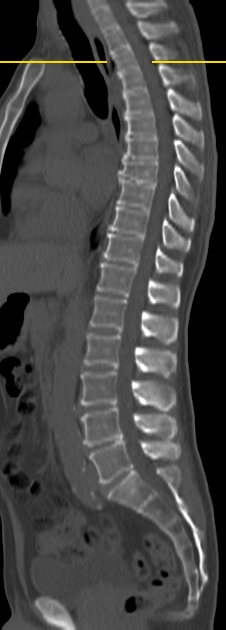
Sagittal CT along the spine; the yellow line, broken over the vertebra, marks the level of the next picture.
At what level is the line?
The line crosses the T3 vertebral body.
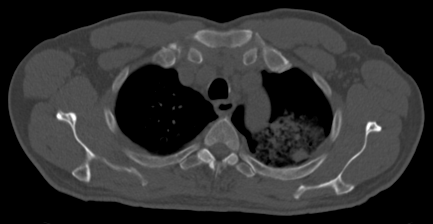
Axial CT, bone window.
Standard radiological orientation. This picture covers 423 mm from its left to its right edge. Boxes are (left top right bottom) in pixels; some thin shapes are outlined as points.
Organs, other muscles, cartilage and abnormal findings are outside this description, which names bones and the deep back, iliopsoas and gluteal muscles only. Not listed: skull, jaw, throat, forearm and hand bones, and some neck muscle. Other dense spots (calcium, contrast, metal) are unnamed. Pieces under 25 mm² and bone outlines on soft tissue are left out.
T3 vertebra at (204 117 238 148) and (203 156 232 176). Part of T4: (181 148 212 168) and (236 163 254 176) and (224 152 237 164). Left 1st rib at (269 48 291 71). Left 2nd rib at (313 74 331 96). Left 3rd rib: (330 111 340 141). Left 4th rib: outline 240,149 270,168 295,168 318,157 325,158 312,172 300,178 279,179 256,172 240,157. The right 1st rib is at (153 43 178 67). Right 2nd rib: (112 69 128 91). Right 3rd rib: (106 109 117 131). Right 4th rib at outline 198,143 200,146 179,162 160,167 141,164 130,158 126,151 139,156 166,157. Sternum: (192 29 252 47). Left clavicle: (243 47 258 64). Right clavicle at (185 46 202 62). The left scapula is at outline 369,121 376,122 381,129 368,135 364,149 341,176 353,188 341,194 330,187 314,188 295,197 294,193 301,184 317,185 338,174 363,146. Right scapula: outline 59,110 76,115 78,137 97,156 103,156 113,165 134,168 144,183 137,175 117,170 100,159 90,163 89,181 74,176 73,170 85,160 85,151 75,139 71,127 56,118. Left deep back muscles: (221 169 252 193). Right deep back muscles: (178 166 211 190).